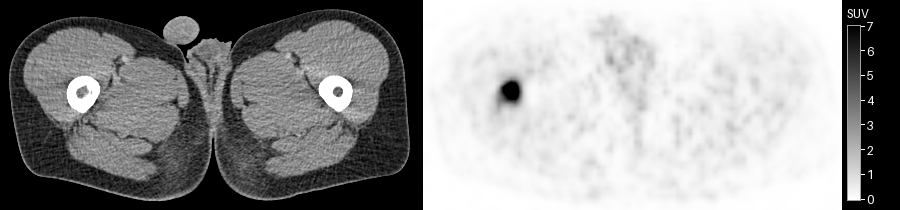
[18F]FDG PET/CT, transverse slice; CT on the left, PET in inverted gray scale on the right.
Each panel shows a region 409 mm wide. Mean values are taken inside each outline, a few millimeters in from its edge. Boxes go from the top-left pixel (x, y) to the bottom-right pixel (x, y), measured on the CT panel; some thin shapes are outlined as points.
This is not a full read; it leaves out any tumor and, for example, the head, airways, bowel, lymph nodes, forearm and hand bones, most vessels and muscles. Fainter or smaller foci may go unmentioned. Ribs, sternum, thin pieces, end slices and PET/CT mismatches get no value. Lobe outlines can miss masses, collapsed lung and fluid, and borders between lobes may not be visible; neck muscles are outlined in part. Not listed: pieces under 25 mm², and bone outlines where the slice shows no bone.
Upper thighs.
Left gluteus maximus (271, 125) to (350, 174): mean SUV 0.5. Right gluteus maximus (70, 128) to (149, 177): mean SUV 0.5. The left femur is at (319, 75) to (352, 111), mean SUV 0.6. The right femur is at (67, 76) to (99, 112), no mean, as the focus overlaps it.
A focus of increased uptake lies in the right femur, at (77, 80) to (97, 103); peak above the display maximum of SUV 7.